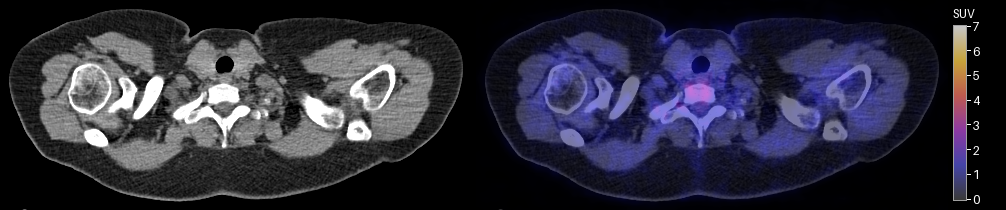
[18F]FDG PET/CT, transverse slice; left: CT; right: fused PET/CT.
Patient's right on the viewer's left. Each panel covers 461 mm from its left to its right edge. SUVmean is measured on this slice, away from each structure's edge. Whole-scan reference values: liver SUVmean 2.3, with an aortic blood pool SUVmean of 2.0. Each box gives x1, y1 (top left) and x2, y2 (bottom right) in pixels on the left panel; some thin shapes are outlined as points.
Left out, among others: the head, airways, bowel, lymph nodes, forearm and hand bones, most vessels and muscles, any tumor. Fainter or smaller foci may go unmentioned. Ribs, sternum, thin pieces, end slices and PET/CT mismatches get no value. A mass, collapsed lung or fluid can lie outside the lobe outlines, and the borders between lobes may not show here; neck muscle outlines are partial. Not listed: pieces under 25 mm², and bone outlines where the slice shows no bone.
Lower neck and top of the chest.
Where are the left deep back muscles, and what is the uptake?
At x1=231 y1=119 x2=258 y2=144; SUVmean 0.8.
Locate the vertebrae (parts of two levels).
At x1=208 y1=83 x2=238 y2=102 and x1=185 y1=107 x2=212 y2=122 and x1=236 y1=107 x2=249 y2=112 and outline 235,110 247,111 247,113 235,119 226,136 216,119 205,115 214,113 222,119 226,119 and x1=251 y1=111 x2=260 y2=118 and x1=222 y1=139 x2=226 y2=146.
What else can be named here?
Right deep back muscles: x1=190 y1=120 x2=218 y2=144; SUVmean 0.8
Left thyroid lobe: x1=234 y1=57 x2=247 y2=77
Right thyroid lobe: x1=202 y1=57 x2=215 y2=76
Left clavicle: x1=302 y1=97 x2=342 y2=126; SUVmean 0.8
Left scapula: x1=347 y1=118 x2=370 y2=140; SUVmean 0.4
Right clavicle: x1=131 y1=76 x2=162 y2=118; SUVmean 0.7
Right scapula: x1=104 y1=78 x2=135 y2=113 and x1=84 y1=129 x2=106 y2=146; SUVmean 0.9
Right humerus: x1=68 y1=63 x2=111 y2=114; SUVmean 0.8
Right rib: x1=174 y1=95 x2=204 y2=118
Left humerus: x1=350 y1=64 x2=394 y2=111; SUVmean 1.0